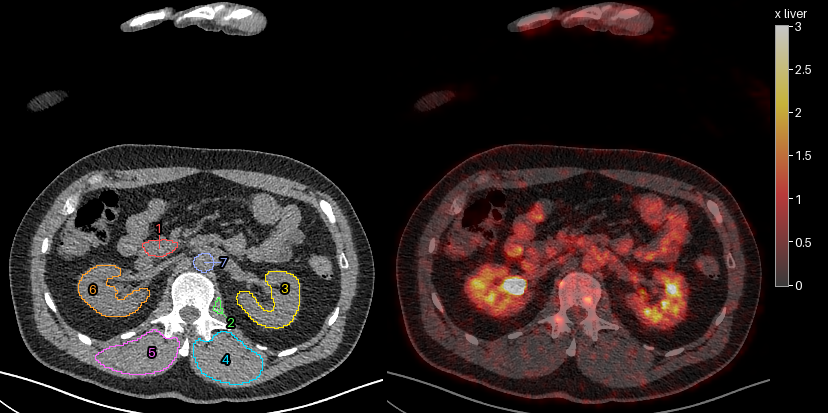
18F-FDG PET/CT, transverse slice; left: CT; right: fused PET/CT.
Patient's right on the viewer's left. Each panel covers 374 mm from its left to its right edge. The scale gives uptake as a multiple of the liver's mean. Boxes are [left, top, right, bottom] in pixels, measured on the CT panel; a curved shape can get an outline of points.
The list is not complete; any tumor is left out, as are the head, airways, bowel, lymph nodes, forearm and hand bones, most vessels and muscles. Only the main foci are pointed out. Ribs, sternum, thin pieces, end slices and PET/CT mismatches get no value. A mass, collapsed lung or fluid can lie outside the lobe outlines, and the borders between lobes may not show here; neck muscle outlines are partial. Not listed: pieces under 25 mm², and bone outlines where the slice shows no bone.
The slice passes through the abdomen.
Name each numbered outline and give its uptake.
1: pancreas, mean uptake 0.5 times the liver's
2: left psoas
3: left kidney, mean uptake 1.5 times the liver's
4: left deep back muscles, mean uptake 0.2 times the liver's
5: right deep back muscles, mean uptake 0.1 times the liver's
6: right kidney, mean uptake 1.4 times the liver's
7: aorta, mean uptake 0.9 times the liver's
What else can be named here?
Inferior vena cava: [161, 260, 172, 267]
Right psoas: [158, 289, 168, 311]
Vertebrae (parts of two levels): outline 187,272 208,278 212,284 212,297 206,311 210,317 229,326 212,328 208,340 200,324 195,322 201,316 200,309 188,303 177,311 183,322 175,323 168,337 164,336 166,326 163,322 152,322 173,310 173,281 and [175, 324, 182, 331] and [180, 340, 188, 356]; mean uptake 0.8 times the liver's
Right ribs: [64, 200, 72, 213] and [43, 238, 46, 251] and [46, 294, 55, 311] and [121, 332, 134, 337] and [80, 335, 89, 344]
Left ribs: [340, 254, 348, 267] and [329, 308, 337, 323] and [280, 348, 296, 356]
Increased uptake in or close to the left kidney lies at [257, 309, 263, 315], [274, 301, 281, 308] and [279, 281, 292, 295]; highest among them: peak above 3 times the liver's mean, the top of the scale. On PET there is increased uptake at [86, 280, 96, 287], [99, 293, 106, 301] and [114, 277, 138, 294], in or next to the right kidney (highest among them: peak above 3 times the liver's mean, the top of the scale).